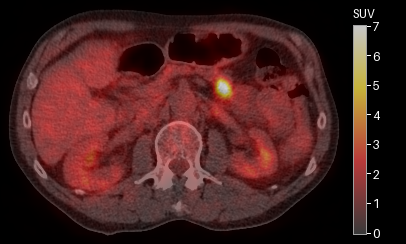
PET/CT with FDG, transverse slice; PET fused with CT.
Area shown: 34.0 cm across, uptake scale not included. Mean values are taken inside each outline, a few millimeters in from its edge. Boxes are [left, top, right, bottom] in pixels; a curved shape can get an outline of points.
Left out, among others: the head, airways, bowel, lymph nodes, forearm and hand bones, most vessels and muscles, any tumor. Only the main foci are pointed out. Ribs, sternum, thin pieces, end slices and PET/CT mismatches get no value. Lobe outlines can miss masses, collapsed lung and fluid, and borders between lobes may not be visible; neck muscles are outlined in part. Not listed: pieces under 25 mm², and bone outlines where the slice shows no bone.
The slice passes through the abdomen.
Outlined structures:
- Left kidney: [230, 127, 276, 177]; mean SUV 2.3, above the liver
- Right kidney: [63, 135, 124, 189]; mean SUV 2.1, similar to the liver
- Liver: [31, 41, 121, 163]; mean SUV 1.9
- Pancreas: outline 167,65 186,65 189,71 168,78 166,88 158,94 145,95 154,91 153,85 148,84 166,69 and [196, 67, 232, 89]; mean SUV 1.9 away from the focus, similar to the liver
- Spleen: [284, 133, 309, 160]
- Stomach with its contents: [167, 35, 246, 66]; mean SUV 0.7, well below the liver
- Aorta: [170, 89, 196, 115]; mean SUV 1.5, below the liver
- IVC: [136, 99, 156, 120]; mean SUV 1.9, similar to the liver
- Portal or splenic vein: [136, 85, 153, 95] and [196, 78, 204, 84]
- Left paraspinal muscles: [188, 184, 263, 218]; mean SUV 0.6
- Right paraspinal muscles: [85, 186, 173, 220]; mean SUV 0.6
- Left psoas muscle: [207, 130, 226, 172]; mean SUV 0.7
- Right psoas muscle: [133, 136, 152, 171]; mean SUV 0.7
- Vertebrae (parts of two levels): [136, 121, 221, 188] and [165, 178, 170, 188] and [187, 179, 193, 188]; mean SUV 1.4
- Right ribs: [28, 73, 36, 88] and [23, 110, 30, 126] and [34, 159, 45, 177]
- Left ribs: [317, 112, 324, 128] and [307, 158, 315, 174]
A focus of increased uptake lies at the edge of the pancreas, at [216, 79, 231, 97]; peak above the display maximum of SUV 7.